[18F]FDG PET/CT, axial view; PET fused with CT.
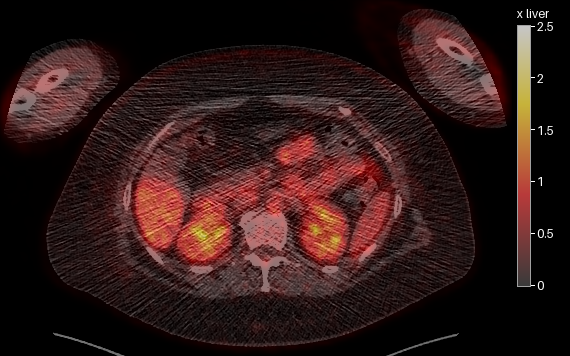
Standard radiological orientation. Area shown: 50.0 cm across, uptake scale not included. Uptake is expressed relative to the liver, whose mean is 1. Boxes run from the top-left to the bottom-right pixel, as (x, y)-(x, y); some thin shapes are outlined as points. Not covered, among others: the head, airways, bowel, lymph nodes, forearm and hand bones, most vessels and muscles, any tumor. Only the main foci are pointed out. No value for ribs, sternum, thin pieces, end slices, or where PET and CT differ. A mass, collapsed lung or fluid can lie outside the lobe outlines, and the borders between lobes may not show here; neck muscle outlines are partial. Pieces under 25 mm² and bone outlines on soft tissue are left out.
Abdominal level.
Structures:
- Gallbladder: (159, 140)-(186, 171); mean uptake 0.2 times the liver's
- Left kidney: (301, 201)-(347, 259); mean uptake 1.1 times the liver's
- Right kidney: (178, 207)-(234, 260); mean uptake 1.2 times the liver's
- Liver: (135, 151)-(189, 249); here 0.9 times the whole liver's mean
- Pancreas: (221, 172)-(258, 194); mean uptake 0.5 times the liver's
- Spleen: (350, 191)-(390, 251); mean uptake 0.7 times the liver's
- Stomach: (253, 123)-(292, 140)
- Aorta: (265, 192)-(283, 210); mean uptake 0.8 times the liver's
- Inferior vena cava: (233, 192)-(255, 208); mean uptake 0.6 times the liver's
- Left deep back muscles: (271, 267)-(333, 295); mean uptake 0.2 times the liver's
- Right deep back muscles: (197, 269)-(260, 294); mean uptake 0.1 times the liver's
- Vertebra: (241, 215)-(286, 249) and outline (251, 253) (264, 262) (280, 255) (298, 265) (292, 263) (285, 265) (280, 262) (276, 266) (271, 266) (267, 271) (268, 289) (264, 290) (261, 267) (243, 259); mean uptake 0.5 times the liver's
- Right ribs: (123, 184)-(130, 209) and (147, 247)-(162, 263) and (191, 267)-(213, 272)
- Left ribs: (375, 142)-(390, 160) and (394, 196)-(400, 217) and (360, 245)-(374, 260) and (323, 266)-(336, 272)